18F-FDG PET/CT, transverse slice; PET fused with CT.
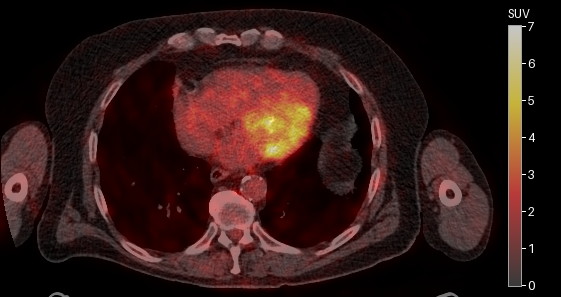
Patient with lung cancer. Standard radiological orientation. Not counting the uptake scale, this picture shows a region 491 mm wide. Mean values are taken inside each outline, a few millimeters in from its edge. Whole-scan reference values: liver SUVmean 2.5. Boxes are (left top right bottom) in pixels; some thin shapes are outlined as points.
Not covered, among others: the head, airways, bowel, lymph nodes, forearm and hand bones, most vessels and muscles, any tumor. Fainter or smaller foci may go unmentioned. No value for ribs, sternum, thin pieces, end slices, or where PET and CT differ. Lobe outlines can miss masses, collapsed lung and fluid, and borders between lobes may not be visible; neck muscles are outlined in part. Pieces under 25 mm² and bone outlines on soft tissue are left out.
Thoracic level.
Anatomy and uptake:
- Lower lobe of the left lung: (260 140 371 245); mean SUV 0.6, well below the liver
- Lower lobe of the right lung: (97 134 211 252); mean SUV 0.6, well below the liver
- Middle lobe of the right lung: (100 62 174 141); mean SUV 0.5, well below the liver
- Upper lobe of the left lung: (349 91 371 144)
- Heart muscle: outline 289,72 303,72 317,83 319,112 307,138 296,150 277,158 266,158 261,151 287,142 303,124 314,101 312,86 305,79 292,79 278,87 237,127 234,116 261,86; mean SUV 3.0, above the liver
- Left atrium: (217 131 259 165); mean SUV 2.0, below the liver
- Right atrium: (172 89 228 152); mean SUV 1.9, below the liver
- Left ventricle: (237 80 313 152); mean SUV 3.6, above the liver
- Right ventricle: (201 65 288 118); mean SUV 1.9, below the liver
- Aorta: (240 174 267 201); mean SUV 1.6, below the liver
- Left paraspinal muscles: (241 251 294 273); mean SUV 0.6
- Right paraspinal muscles: (183 250 230 275); mean SUV 1.0
- Left humerus: (439 180 461 206); mean SUV 0.9
- Right humerus: (4 173 26 202); mean SUV 1.1
- Vertebrae (parts of two levels): (240 226 251 242) and (218 234 230 242) and (231 246 240 273)
- Right ribs: (101 82 120 107) and (89 133 96 161) and (95 188 106 221) and outline 211,223 216,229 216,234 208,246 200,252 184,254 186,249 206,233 and (121 242 160 261)
- Left ribs: (341 71 362 93) and (372 119 380 147) and (368 169 379 202) and outline 255,222 271,238 294,248 297,252 267,249 253,232 and (315 225 357 255)